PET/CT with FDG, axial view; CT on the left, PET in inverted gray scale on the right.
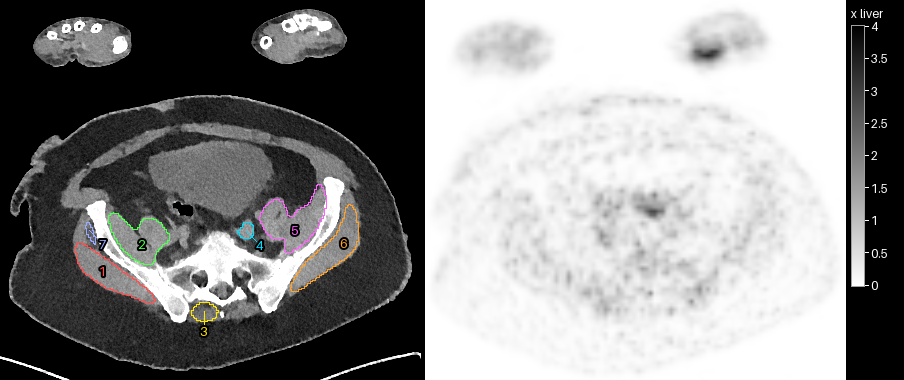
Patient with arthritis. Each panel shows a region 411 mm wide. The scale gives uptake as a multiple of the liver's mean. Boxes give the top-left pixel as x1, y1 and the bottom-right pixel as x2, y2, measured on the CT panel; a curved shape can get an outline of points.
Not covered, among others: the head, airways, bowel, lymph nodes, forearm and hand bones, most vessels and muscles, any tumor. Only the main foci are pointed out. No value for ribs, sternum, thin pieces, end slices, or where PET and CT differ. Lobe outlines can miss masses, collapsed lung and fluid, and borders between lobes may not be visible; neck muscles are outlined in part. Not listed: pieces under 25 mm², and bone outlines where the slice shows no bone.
Pelvis.
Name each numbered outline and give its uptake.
1: right gluteus medius, mean uptake 0.4 times the liver's
2: right iliopsoas, mean uptake 0.3 times the liver's
3: right deep back muscles, mean uptake 0.4 times the liver's
4: left iliac vein
5: left iliopsoas, mean uptake 0.4 times the liver's
6: left gluteus medius, mean uptake 0.4 times the liver's
7: right gluteus minimus
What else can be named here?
Urinary bladder: x1=151 y1=142 x2=270 y2=211; peak uptake 2.6 times the liver's mean
Right iliac artery: x1=170 y1=222 x2=175 y2=229
Right iliac vein: x1=170 y1=229 x2=184 y2=238
Left deep back muscles: x1=228 y1=301 x2=255 y2=318; mean uptake 0.6 times the liver's
Left ilium: outline 326,177 339,178 343,183 336,226 297,267 276,309 264,312 258,303 258,294 264,284 277,273 281,263 306,246 320,228 327,199; mean uptake 0.7 times the liver's
Right ilium: outline 100,200 105,203 108,230 122,253 140,266 156,269 162,282 187,303 188,312 183,322 174,322 151,290 127,268 111,259 100,246 94,223 86,211 89,204; mean uptake 0.7 times the liver's
Sacrum: x1=158 y1=235 x2=279 y2=306; mean uptake 0.7 times the liver's
On PET there is increased uptake at x1=221 y1=208 x2=237 y2=216, in or next to the urinary bladder (peak uptake 2.9 times the liver's mean).
A focus of increased uptake lies in or next to an arm or hand, at x1=269 y1=48 x2=295 y2=59; peak uptake 3.4 times the liver's mean.